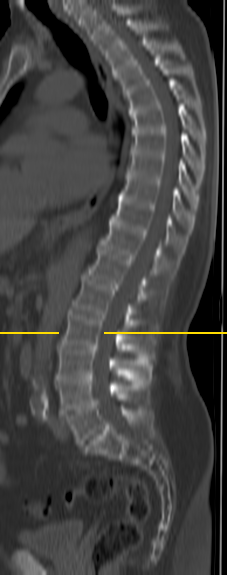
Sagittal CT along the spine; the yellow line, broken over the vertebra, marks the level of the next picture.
Level: L2.
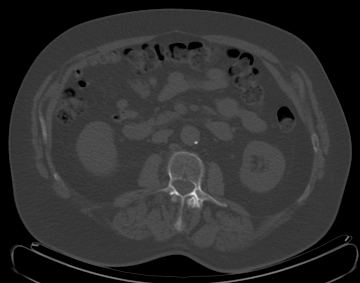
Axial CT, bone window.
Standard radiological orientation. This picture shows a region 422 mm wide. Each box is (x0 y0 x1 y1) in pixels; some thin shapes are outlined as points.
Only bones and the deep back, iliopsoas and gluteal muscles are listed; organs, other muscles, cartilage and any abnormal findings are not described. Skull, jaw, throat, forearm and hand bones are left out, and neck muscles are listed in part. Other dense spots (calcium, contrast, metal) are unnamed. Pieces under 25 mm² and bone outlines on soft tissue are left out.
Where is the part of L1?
At (187 197 195 207) and (175 219 180 229).
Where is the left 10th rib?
At (312 134 318 150).
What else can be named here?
Right psoas: (139 156 159 188)
Right deep back muscles: (116 199 174 238)
L2 vertebra: outline 176,152 192,153 199,158 202,163 200,189 225,206 205,199 198,207 193,195 186,196 182,205 178,195 162,190 169,184 168,165
Left psoas: (208 163 222 194)
Left deep back muscles: (187 206 250 248)
Left 11th rib: (299 186 309 201)